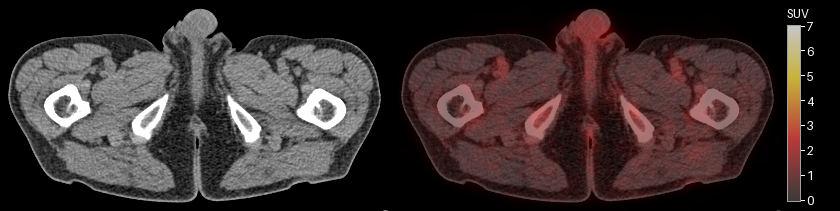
[18F]FDG PET/CT, axial slice; left: CT; right: fused PET/CT.
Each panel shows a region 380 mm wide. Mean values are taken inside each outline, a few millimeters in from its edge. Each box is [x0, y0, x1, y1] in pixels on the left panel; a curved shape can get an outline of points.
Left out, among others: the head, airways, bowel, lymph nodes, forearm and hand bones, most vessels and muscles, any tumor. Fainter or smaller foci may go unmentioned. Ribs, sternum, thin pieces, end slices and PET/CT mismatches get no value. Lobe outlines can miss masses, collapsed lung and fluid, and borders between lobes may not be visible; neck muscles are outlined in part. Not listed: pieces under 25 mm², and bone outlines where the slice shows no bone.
The slice passes through the pelvis.
Anatomy and uptake:
Left gluteus maximus: [226, 140, 333, 187]; SUVmean about 0.8
Right gluteus maximus: [57, 142, 170, 187]; SUVmean about 0.6
Left inferior pubic (ischiopubic) ramus and ischium: [228, 96, 259, 141]; SUVmean about 1.4
Right inferior pubic (ischiopubic) ramus and ischium: [132, 94, 167, 138]; SUVmean about 1.5
Left femur: [296, 88, 345, 129]; SUVmean about 0.9
Right femur: [44, 84, 90, 127]; SUVmean about 0.8